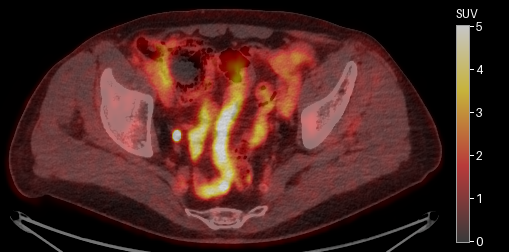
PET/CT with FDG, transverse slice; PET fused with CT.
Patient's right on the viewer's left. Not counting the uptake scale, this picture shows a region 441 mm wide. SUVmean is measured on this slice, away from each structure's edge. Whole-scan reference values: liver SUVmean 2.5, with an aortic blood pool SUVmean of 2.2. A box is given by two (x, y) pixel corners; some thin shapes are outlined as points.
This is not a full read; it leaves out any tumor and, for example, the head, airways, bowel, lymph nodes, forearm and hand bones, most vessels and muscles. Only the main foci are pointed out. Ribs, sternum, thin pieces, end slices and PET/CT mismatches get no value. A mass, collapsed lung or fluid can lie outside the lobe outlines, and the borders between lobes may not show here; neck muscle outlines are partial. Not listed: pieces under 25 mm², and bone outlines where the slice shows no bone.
The slice passes through the pelvis.
Anatomy and uptake:
Left external iliac artery: (290, 74)-(301, 95)
Right external iliac artery: (144, 64)-(161, 80)
Left external iliac vein: (277, 89)-(294, 116); SUVmean 2.5, similar to the liver
Right external iliac vein: (155, 77)-(173, 106); SUVmean 2.1, below the liver
Left gluteus maximus: outline (393, 147) (402, 147) (405, 153) (391, 170) (325, 197) (286, 220) (274, 221) (269, 217) (271, 209) (315, 169) (339, 164) (362, 152); SUVmean 0.7
Right gluteus maximus: outline (42, 136) (59, 145) (104, 153) (156, 178) (175, 198) (183, 218) (172, 220) (97, 183) (43, 173) (36, 161) (36, 144); SUVmean 0.7
Left gluteus medius: (322, 66)-(404, 160); SUVmean 0.7
Right gluteus medius: (39, 68)-(76, 145); SUVmean 0.7
Left gluteus minimus: outline (365, 64) (373, 66) (366, 102) (347, 129) (334, 139) (333, 133) (353, 97) (358, 72); SUVmean 0.9
Right gluteus minimus: (77, 66)-(110, 141); SUVmean 0.7
Left iliopsoas: (297, 50)-(351, 104); SUVmean 0.7
Right iliopsoas: (102, 51)-(153, 94); SUVmean 0.7
Left ilium: (301, 61)-(356, 148); SUVmean 0.9
Right ilium and acetabulum: (100, 69)-(152, 156); SUVmean 0.9
Sacrum: (185, 206)-(266, 228); SUVmean 0.7
There is also increased uptake at (205, 102)-(237, 194), (191, 124)-(205, 153) and (173, 130)-(180, 140) (highest among them: peak above SUV 5, the top of the scale), outside the named organs.